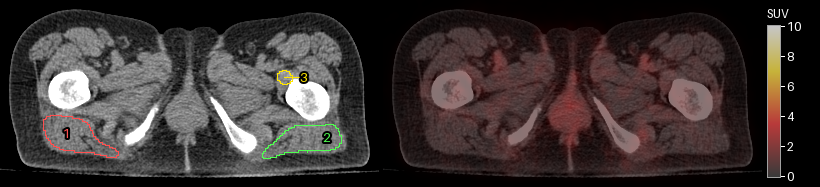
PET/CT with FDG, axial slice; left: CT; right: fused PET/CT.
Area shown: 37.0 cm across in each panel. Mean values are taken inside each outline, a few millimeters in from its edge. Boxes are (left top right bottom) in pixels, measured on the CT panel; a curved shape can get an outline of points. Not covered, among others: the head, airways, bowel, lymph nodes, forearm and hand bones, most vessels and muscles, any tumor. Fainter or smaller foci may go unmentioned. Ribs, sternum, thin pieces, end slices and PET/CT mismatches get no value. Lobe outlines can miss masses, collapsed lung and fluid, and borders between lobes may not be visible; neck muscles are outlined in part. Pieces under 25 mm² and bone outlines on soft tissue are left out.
Pelvis.
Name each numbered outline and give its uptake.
1: right gluteus maximus, SUVmean 0.5
2: left gluteus maximus, SUVmean 0.6
3: left iliopsoas
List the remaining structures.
Right iliopsoas: (90 73 95 78)
Left inferior pubic (ischiopubic) ramus and ischium: outline 211,98 221,105 234,125 255,138 256,144 252,150 243,152 231,141; SUVmean 0.7
Right inferior pubic (ischiopubic) ramus and ischium: outline 154,107 156,109 153,111 152,120 149,127 144,131 144,135 139,140 128,144 125,141 125,136 138,128
Left femur: (285 78 329 120); SUVmean 0.8
Right femur: (49 70 90 108); SUVmean 0.8